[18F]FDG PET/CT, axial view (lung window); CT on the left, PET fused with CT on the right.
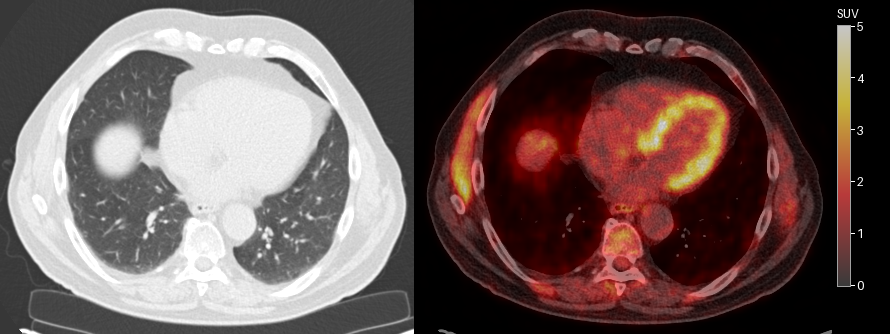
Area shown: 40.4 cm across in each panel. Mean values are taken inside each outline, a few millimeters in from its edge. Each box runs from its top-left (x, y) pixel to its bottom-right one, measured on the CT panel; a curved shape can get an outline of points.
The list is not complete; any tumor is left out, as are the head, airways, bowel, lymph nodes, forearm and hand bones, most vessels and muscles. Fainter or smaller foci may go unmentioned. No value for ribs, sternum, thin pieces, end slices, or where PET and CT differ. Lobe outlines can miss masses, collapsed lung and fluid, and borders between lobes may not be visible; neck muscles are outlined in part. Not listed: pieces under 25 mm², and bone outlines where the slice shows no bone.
Lower chest and upper abdomen.
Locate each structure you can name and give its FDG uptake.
Liver: (103, 135) to (132, 165). Left lower lobe (234, 176) to (348, 285): SUVmean 0.4. Right lower lobe (66, 136) to (191, 274): SUVmean 0.5. Right middle lobe (67, 50) to (193, 152): SUVmean 0.4. Left upper lobe, (298, 107) to (348, 185) and outline (266, 58) (288, 59) (299, 65) (328, 101) (295, 80) (279, 63) (267, 61), SUVmean 0.4. Myocardium outline (278, 93) (302, 99) (310, 109) (313, 126) (308, 145) (296, 166) (276, 185) (258, 189) (250, 182) (273, 172) (294, 149) (303, 131) (303, 110) (289, 101) (275, 103) (264, 109) (253, 126) (232, 141) (225, 152) (221, 148) (221, 139) (252, 104): SUVmean 3.7. Left atrium, (192, 159) to (249, 198), SUVmean 1.3. Right atrium (160, 109) to (213, 177): SUVmean 1.5. Left ventricle (226, 102) to (303, 181): SUVmean 2.0. Right ventricle, (190, 76) to (280, 141), SUVmean 1.4. Aorta (223, 204) to (256, 240): SUVmean 1.1. Left deep back muscles, (207, 283) to (254, 305), SUVmean 0.9. Right deep back muscles, (147, 283) to (196, 303), SUVmean 1.4. Right scapula at (33, 196) to (45, 213). Sternum: (209, 44) to (224, 53). The vertebrae (parts of two levels) are at (170, 221) to (234, 286) and (198, 283) to (206, 294), SUVmean 2.1. The right ribs are at (107, 47) to (132, 64) and (60, 90) to (77, 132) and (53, 161) to (65, 194) and outline (67, 221) (71, 222) (83, 245) (102, 271) (119, 283) (106, 280) (90, 268) (73, 245) (67, 231). Left ribs at outline (290, 52) (301, 54) (319, 70) (336, 98) (337, 108) (308, 71) (289, 57) and (349, 150) to (360, 180) and (337, 209) to (353, 238) and outline (315, 269) (319, 269) (316, 277) (305, 288) (294, 294) (272, 295).
A focus of increased uptake lies in the chest, right of the midline, next to a right rib, at (36, 158) to (51, 201); peak SUV 4.8 in this picture.